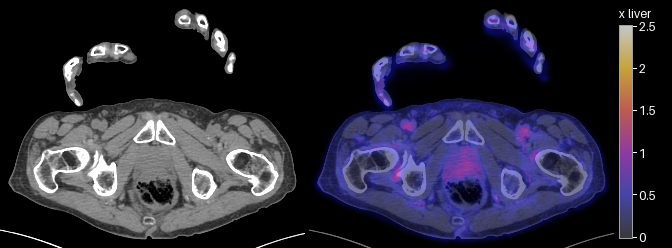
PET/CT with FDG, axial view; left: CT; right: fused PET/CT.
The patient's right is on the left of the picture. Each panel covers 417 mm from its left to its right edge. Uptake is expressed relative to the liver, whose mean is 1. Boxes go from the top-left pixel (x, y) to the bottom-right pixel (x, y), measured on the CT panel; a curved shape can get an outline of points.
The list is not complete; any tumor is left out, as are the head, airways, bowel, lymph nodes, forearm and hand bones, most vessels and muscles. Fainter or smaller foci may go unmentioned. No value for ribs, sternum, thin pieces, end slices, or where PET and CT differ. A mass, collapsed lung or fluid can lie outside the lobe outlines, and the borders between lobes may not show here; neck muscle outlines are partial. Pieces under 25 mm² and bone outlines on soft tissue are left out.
Pelvic level.
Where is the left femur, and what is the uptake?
At (226, 149) to (277, 195); mean uptake 0.2 times the liver's.
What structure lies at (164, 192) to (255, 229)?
Left gluteus maximus, mean uptake 0.3 times the liver's.
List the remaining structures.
Left ischium: (192, 168) to (215, 199); mean uptake 0.4 times the liver's
Right pubic bone: (133, 119) to (154, 143); mean uptake 0.4 times the liver's
Right gluteus maximus: (52, 191) to (139, 229); mean uptake 0.2 times the liver's
Right femur: (33, 146) to (90, 192) and (90, 150) to (98, 169); mean uptake 0.2 times the liver's
Right ischium: (89, 161) to (117, 195); mean uptake 0.3 times the liver's
Left pubic bone: (156, 119) to (175, 145); mean uptake 0.4 times the liver's
Right femoral vein: (99, 122) to (105, 126)
Left iliopsoas: (223, 130) to (243, 145); mean uptake 0.4 times the liver's
Right femoral artery: (91, 119) to (99, 126)
Right iliopsoas: (65, 125) to (92, 140); mean uptake 0.3 times the liver's